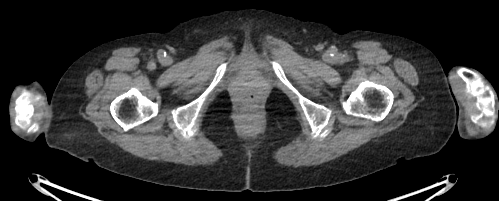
CT, axial slice, soft-tissue window.
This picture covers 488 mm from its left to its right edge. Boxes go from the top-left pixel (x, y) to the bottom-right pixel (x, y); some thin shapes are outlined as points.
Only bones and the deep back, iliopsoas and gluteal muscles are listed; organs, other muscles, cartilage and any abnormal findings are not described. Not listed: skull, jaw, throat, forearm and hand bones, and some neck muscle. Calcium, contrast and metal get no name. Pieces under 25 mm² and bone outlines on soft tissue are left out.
Pelvis.
Anatomy:
- Left inferior pubic (ischiopubic) ramus and ischium: outline (271, 61) (281, 67) (301, 96) (330, 111) (324, 135) (312, 135) (300, 104) (276, 75)
- Right inferior pubic (ischiopubic) ramus and ischium: outline (223, 64) (226, 65) (224, 72) (203, 98) (195, 118) (194, 132) (185, 137) (177, 128) (172, 111) (197, 99)
- Left femur: (344, 80) to (393, 120)
- Right femur: (110, 88) to (157, 129)
- Left gluteus maximus: (278, 127) to (383, 166)
- Right gluteus maximus: (113, 135) to (218, 164)
- Left iliopsoas: (352, 72) to (363, 83)
- Right iliopsoas: (135, 77) to (147, 89)